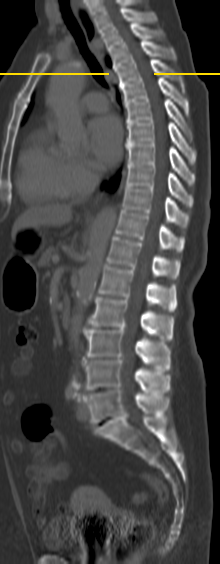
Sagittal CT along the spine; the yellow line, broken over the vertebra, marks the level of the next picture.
Level: T4.
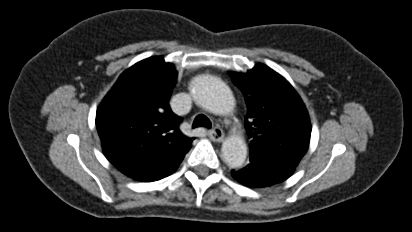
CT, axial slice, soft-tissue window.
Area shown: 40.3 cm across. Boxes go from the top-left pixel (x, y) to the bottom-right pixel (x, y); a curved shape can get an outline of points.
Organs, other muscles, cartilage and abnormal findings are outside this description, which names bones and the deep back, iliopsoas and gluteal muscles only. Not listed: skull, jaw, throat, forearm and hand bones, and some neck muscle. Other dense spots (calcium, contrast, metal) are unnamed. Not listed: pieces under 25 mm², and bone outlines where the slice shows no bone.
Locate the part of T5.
At (169, 180) to (182, 188) and (207, 173) to (217, 179) and (187, 172) to (195, 177) and (223, 187) to (231, 191).
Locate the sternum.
At (181, 52) to (234, 68).
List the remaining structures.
Left 4th rib: (286, 172) to (302, 186)
T4 vertebra: (189, 140) to (217, 168) and outline (186, 173) (198, 180) (211, 180) (219, 177) (219, 180) (210, 183) (203, 190) (199, 205) (196, 203) (198, 195) (195, 187) (187, 179)
Left 3rd rib: (310, 126) to (317, 151)
Left 2nd rib: (266, 60) to (294, 86)
Left scapula: outline (336, 144) (343, 145) (344, 151) (336, 155) (317, 178) (305, 184) (297, 192) (294, 200) (288, 200) (301, 185) (325, 168)
Right 3rd rib: (89, 106) to (95, 129)
Left deep back muscles: (204, 187) to (237, 205)
Left 5th rib: (219, 169) to (257, 196)
Right 5th rib: outline (185, 164) (186, 168) (182, 174) (163, 188) (136, 191) (129, 186) (129, 184) (154, 183) (162, 180) (179, 172)
Right deep back muscles: (166, 184) to (194, 202)
Right scapula: outline (71, 134) (76, 135) (79, 139) (80, 159) (97, 178) (109, 200) (102, 197) (98, 183) (80, 163) (75, 149) (67, 140)
Left 1st rib: (246, 58) to (252, 68)
Right 4th rib: (95, 150) to (108, 166)
Right 2nd rib: (129, 52) to (151, 66)